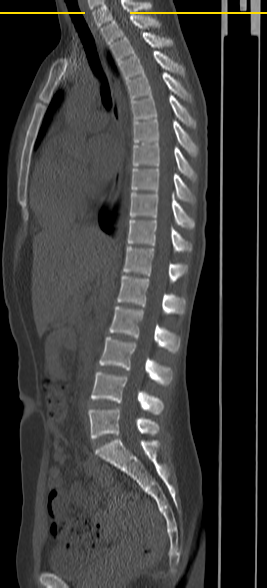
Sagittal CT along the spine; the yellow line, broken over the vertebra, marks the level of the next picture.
Level: T1.
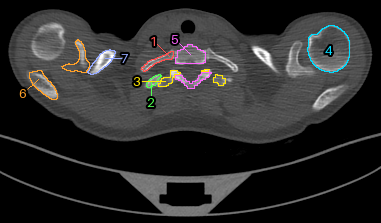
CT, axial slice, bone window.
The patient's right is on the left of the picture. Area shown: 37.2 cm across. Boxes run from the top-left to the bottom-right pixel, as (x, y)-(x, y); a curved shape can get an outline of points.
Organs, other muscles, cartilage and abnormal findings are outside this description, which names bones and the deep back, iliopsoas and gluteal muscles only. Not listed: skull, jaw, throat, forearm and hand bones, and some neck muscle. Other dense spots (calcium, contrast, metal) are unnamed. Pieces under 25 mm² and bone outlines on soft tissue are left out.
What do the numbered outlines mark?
1: right 1st rib
2: right 2nd rib
3: T2 vertebra
4: left humerus
5: T1 vertebra
6: right scapula
7: right clavicle
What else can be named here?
Left 1st rib: (208, 50)-(237, 71)
Left 2nd rib: (224, 75)-(231, 81)
Left clavicle: (252, 45)-(278, 72)
Right humerus: (30, 22)-(65, 63)
Left scapula: (284, 41)-(319, 78) and (312, 84)-(345, 110)
Left deep back muscles: (197, 84)-(219, 109)
Right deep back muscles: (161, 84)-(185, 108)